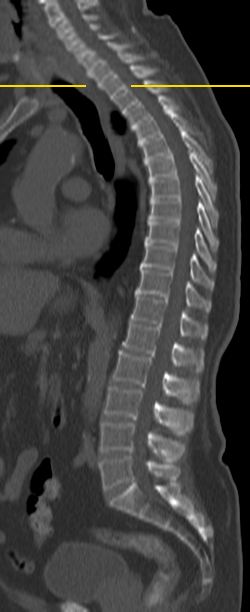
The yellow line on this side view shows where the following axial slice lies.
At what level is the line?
The line crosses the T1 vertebral body.
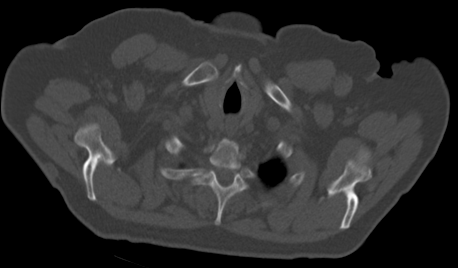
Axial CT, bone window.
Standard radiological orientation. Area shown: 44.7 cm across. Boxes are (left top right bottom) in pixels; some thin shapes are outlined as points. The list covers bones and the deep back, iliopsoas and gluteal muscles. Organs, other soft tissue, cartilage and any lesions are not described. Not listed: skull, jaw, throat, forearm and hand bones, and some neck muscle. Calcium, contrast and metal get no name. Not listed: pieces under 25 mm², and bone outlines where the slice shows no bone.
[{"structure": "part of C7", "location": "(220 139 234 143)"}, {"structure": "T1 vertebra", "location": "(209 144 240 168)"}, {"structure": "part of T2", "location": "outline 211,170 221,187 230,186 237,173 248,186 225,201 217,225 217,193 210,185 191,183 192,179"}, {"structure": "left 1st rib", "location": "(277 143 291 157)"}, {"structure": "left 2nd rib", "location": "(289 172 303 186) and (242 168 252 176)"}, {"structure": "right 1st rib", "location": "(166 138 182 154)"}, {"structure": "right 2nd rib", "location": "(161 169 204 178)"}, {"structure": "left clavicle", "location": "(263 80 291 110)"}, {"structure": "right clavicle", "location": "(183 62 217 85)"}, {"structure": "left humerus", "location": "(356 151 368 160)"}, {"structure": "left scapula", "location": "(328 158 371 229)"}, {"structure": "right scapula", "location": "(74 123 114 200)"}, {"structure": "left deep back muscles", "location": "(226 193 256 222)"}, {"structure": "right deep back muscles", "location": "(184 187 216 217)"}]